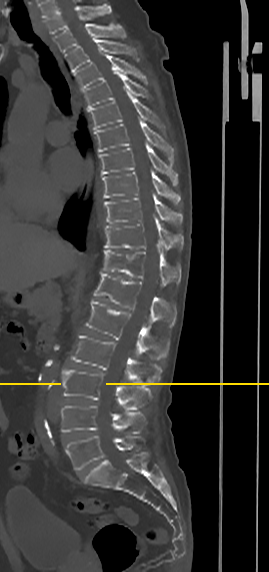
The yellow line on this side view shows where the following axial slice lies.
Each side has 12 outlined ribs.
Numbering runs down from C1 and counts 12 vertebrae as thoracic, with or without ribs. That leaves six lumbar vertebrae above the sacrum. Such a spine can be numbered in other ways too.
The line crosses the L4 vertebral body.
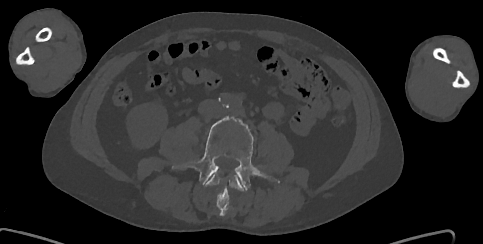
Transverse CT slice, bone window.
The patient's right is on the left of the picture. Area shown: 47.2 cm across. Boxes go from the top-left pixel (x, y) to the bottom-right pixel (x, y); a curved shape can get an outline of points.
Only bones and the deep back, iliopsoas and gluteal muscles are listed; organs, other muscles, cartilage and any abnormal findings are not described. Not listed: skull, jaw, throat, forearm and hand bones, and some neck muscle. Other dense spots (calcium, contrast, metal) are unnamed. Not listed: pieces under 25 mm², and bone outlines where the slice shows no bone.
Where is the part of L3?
At (218, 193) to (228, 210) and (230, 176) to (242, 189) and (207, 176) to (217, 184).
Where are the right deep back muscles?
At (148, 177) to (214, 221).
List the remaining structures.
Left psoas: (259, 123) to (290, 172)
Left deep back muscles: (232, 183) to (299, 224)
Right psoas: (160, 119) to (201, 162)
L4 vertebra: outline (226, 118) (239, 119) (248, 127) (252, 138) (252, 166) (278, 181) (252, 175) (246, 189) (235, 172) (241, 162) (228, 155) (212, 159) (219, 169) (208, 176) (206, 184) (200, 180) (197, 170) (170, 167) (199, 161) (206, 149) (210, 127)